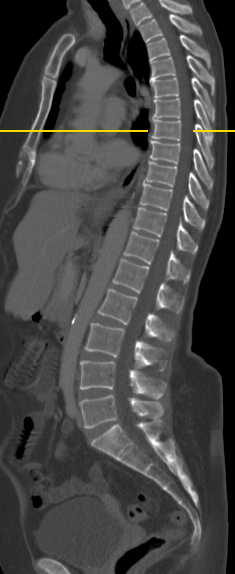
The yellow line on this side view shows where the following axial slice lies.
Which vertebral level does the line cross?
The line runs through the body of T7.
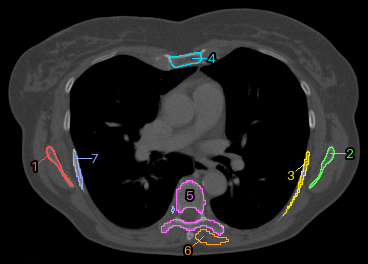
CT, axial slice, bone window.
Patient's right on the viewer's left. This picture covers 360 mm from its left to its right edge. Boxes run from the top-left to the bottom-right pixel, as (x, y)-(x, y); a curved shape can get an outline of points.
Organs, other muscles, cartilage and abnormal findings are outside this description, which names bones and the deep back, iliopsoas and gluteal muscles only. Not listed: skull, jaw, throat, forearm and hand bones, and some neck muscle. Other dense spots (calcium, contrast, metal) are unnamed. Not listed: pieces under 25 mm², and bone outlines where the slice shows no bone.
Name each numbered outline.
1: right scapula
2: left scapula
3: left 7th rib
4: sternum
5: T7 vertebra
6: left deep back muscles
7: right 7th rib
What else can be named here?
Part of T6: (187, 233)-(192, 239)
Left 4th rib: (260, 49)-(285, 61)
Left 5th rib: (301, 80)-(309, 93)
Left 6th rib: (309, 109)-(314, 127)
Right 4th rib: (93, 51)-(115, 62)
Right 5th rib: (66, 77)-(74, 91)
Right 6th rib: (64, 109)-(69, 128)
Right deep back muscles: (152, 228)-(185, 242)